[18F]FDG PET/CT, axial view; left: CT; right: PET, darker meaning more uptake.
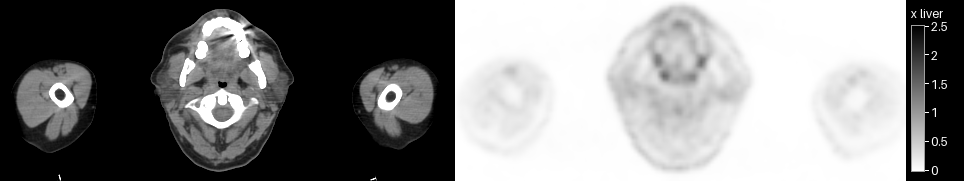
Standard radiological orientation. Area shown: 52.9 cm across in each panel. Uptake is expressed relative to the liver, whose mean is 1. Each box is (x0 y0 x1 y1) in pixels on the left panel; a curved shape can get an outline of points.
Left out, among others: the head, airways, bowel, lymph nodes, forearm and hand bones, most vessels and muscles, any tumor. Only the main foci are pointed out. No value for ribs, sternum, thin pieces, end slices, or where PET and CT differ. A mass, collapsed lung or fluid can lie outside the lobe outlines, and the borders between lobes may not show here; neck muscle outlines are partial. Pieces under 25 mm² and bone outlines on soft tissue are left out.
Level of the upper cervical spine.
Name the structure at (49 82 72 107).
Right humerus, mean uptake 0.1 times the liver's.
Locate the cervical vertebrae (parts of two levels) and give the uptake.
Outline 220,91 223,91 214,97 214,105 210,109 212,118 223,123 240,113 238,119 225,127 216,127 204,120 197,110 186,106 198,99 194,103 198,108 204,97 and (228 93 243 111) and (218 94 226 104) and (250 98 257 105); mean uptake 0.6 times the liver's.
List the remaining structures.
Left humerus: (379 84 401 109); mean uptake 0.2 times the liver's